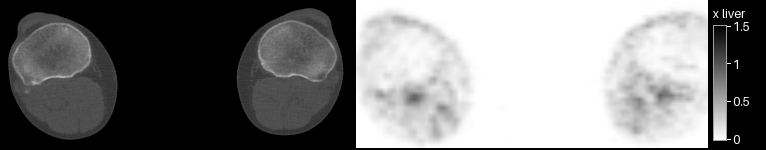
FDG PET/CT, axial view (bone window); left: CT; right: PET, darker meaning more uptake.
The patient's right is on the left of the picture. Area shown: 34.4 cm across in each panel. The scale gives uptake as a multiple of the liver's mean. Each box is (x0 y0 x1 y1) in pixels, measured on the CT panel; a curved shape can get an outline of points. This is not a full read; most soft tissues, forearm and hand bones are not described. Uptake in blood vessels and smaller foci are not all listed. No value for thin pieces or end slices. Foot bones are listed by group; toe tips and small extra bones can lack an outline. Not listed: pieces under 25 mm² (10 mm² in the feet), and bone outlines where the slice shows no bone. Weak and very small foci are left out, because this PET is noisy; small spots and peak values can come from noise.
At or near the knees.
On this slice:
- Left tibia: (257 20 336 82); mean uptake 0.1 times the liver's
- Right tibia: (12 22 90 87); mean uptake 0.1 times the liver's